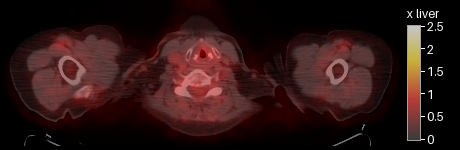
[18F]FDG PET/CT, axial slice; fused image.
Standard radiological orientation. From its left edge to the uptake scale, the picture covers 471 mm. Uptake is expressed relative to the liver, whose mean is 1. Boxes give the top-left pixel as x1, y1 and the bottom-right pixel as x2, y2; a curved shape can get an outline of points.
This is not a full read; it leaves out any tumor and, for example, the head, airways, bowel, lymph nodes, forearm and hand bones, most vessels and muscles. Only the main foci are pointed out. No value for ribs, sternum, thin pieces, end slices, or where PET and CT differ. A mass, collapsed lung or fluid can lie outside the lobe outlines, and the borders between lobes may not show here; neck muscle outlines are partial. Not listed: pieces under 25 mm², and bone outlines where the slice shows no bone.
Level of the lower cervical spine.
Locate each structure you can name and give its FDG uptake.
| Structure | Location | Uptake |
|---|---|---|
| left paraspinal muscles (part) | x1=204 y1=100 x2=224 y2=118 | about 0.5 x liver |
| right paraspinal muscles (part) | x1=168 y1=97 x2=189 y2=115 | about 0.5 x liver |
| left humerus | x1=327 y1=59 x2=347 y2=84 | about 0.3 x liver |
| right humerus | x1=59 y1=56 x2=84 y2=84 | about 0.4 x liver |
| right scapula | x1=77 y1=87 x2=88 y2=94 | - |
| cervical vertebrae (parts of two levels) | x1=173 y1=70 x2=218 y2=96 and x1=208 y1=87 x2=221 y2=94 | about 0.6 x liver |